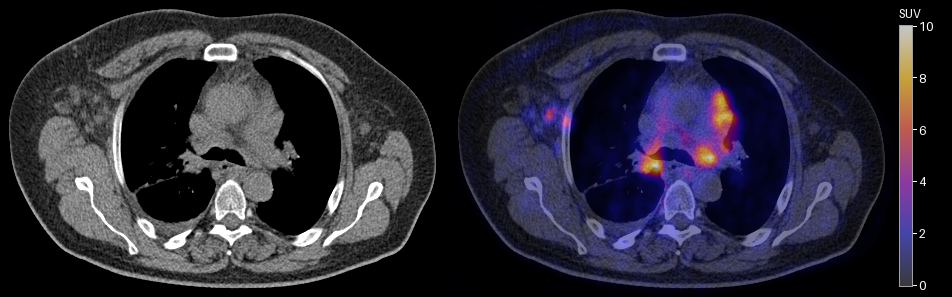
PET/CT with FDG, transverse slice; CT on the left, PET fused with CT on the right.
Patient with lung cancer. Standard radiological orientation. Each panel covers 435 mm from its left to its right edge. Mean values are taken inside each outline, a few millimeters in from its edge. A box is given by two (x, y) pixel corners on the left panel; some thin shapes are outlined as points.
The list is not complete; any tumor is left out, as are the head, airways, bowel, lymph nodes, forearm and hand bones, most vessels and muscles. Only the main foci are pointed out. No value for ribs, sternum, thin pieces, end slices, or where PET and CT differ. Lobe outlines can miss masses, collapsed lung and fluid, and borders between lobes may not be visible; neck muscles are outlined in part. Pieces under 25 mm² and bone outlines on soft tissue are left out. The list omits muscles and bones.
Chest.
[{"structure": "left lower lobe", "location": "(256, 183)-(325, 233)", "uptake": "SUVmean 0.6"}, {"structure": "right lower lobe", "location": "(138, 169)-(214, 220)", "uptake": "SUVmean 0.9"}, {"structure": "left upper lobe", "location": "(255, 58)-(338, 202)", "uptake": "SUVmean 0.7"}, {"structure": "right upper lobe", "location": "(121, 60)-(214, 189)", "uptake": "SUVmean 0.5"}, {"structure": "aorta", "location": "(207, 88)-(246, 122) and (244, 171)-(272, 200)", "uptake": "SUVmean 1.5"}, {"structure": "pulmonary artery", "location": "(247, 108)-(278, 164)"}]
An area of increased uptake lies in the chest, near the midline, next to the pulmonary artery and the right lower lobe, covering (188, 117)-(269, 188); peak above SUV 10, the top of the scale. An area of increased uptake lies in the chest, left of the midline, next to the left upper lobe and the pulmonary artery, covering (258, 87)-(290, 153); peak SUV 9.1 in this picture. Focal uptake in the chest, right of the midline, at (94, 106)-(107, 121): peak SUV 6.1 in this picture. Focal uptake in the chest, right of the midline, next to the right upper lobe and a right rib, at (109, 109)-(122, 128): peak SUV 5.9 in this picture. A focus of increased uptake lies in the chest, near the midline, next to the aorta, at (229, 167)-(242, 179); peak SUV 3.2 in this picture.